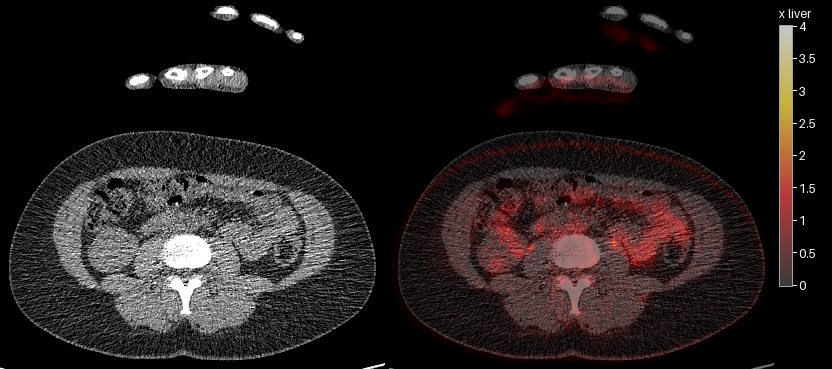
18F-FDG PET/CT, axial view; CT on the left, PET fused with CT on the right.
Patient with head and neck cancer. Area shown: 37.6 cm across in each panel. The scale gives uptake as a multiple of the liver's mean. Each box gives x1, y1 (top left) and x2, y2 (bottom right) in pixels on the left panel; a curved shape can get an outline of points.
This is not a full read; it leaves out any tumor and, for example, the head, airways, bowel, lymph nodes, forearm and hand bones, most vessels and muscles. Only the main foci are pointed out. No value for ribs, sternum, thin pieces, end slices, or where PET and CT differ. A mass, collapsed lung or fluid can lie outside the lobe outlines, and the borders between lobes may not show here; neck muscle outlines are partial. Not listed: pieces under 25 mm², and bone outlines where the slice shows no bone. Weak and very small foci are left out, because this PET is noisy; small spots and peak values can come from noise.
Abdomen.
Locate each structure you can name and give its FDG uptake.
[{"structure": "right kidney", "location": "x1=87 y1=229 x2=135 y2=273"}, {"structure": "aorta", "location": "x1=184 y1=219 x2=197 y2=231"}, {"structure": "IVC", "location": "x1=168 y1=225 x2=177 y2=230"}, {"structure": "left paraspinal muscles", "location": "x1=192 y1=287 x2=250 y2=331", "uptake": "about 0.3 x liver"}, {"structure": "right paraspinal muscles", "location": "x1=120 y1=287 x2=179 y2=329", "uptake": "about 0.3 x liver"}, {"structure": "left psoas muscle", "location": "x1=211 y1=238 x2=237 y2=275", "uptake": "about 0.4 x liver"}, {"structure": "right psoas muscle", "location": "x1=134 y1=238 x2=162 y2=275", "uptake": "about 0.3 x liver"}, {"structure": "vertebra", "location": "x1=166 y1=235 x2=210 y2=268 and x1=172 y1=278 x2=199 y2=312"}]